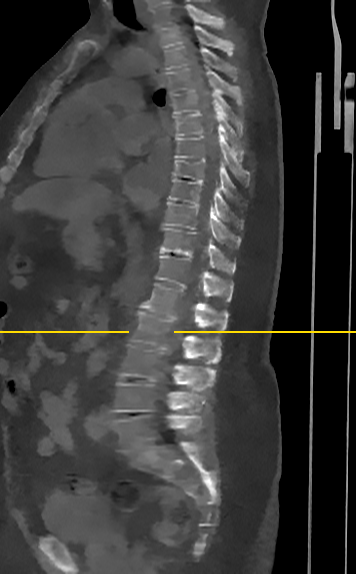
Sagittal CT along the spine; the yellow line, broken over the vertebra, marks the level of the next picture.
The line runs through the body of L2.
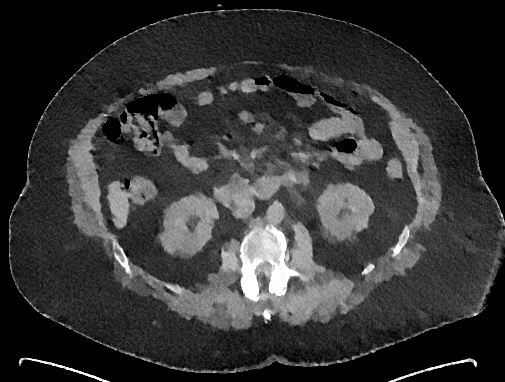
CT, axial slice, soft-tissue window.
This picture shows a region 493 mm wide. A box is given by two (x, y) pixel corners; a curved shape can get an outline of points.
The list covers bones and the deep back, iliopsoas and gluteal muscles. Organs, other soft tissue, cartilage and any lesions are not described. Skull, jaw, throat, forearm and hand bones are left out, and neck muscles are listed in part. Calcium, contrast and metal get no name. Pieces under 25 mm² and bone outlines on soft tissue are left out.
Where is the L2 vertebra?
At (240, 227)-(310, 296).
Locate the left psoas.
At (291, 230)-(312, 268).
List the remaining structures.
Part of L1: (249, 280)-(259, 299) and (271, 280)-(279, 294)
Left deep back muscles: (274, 279)-(346, 321)
Right psoas: (222, 242)-(236, 272)
Left 11th rib: (393, 225)-(409, 255)
Left 12th rib: (362, 264)-(373, 274)
Right 11th rib: (113, 241)-(129, 272)
Right 12th rib: (167, 286)-(181, 292)
Right deep back muscles: (190, 289)-(258, 326)